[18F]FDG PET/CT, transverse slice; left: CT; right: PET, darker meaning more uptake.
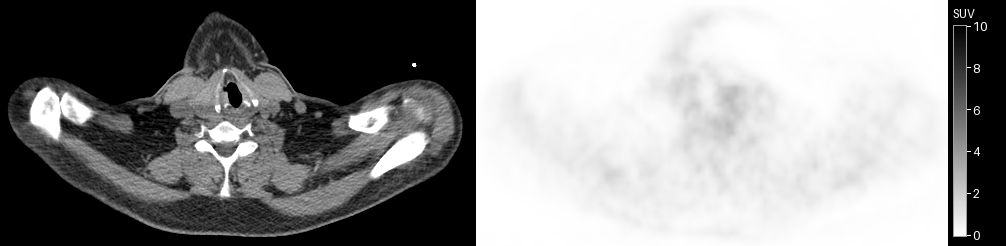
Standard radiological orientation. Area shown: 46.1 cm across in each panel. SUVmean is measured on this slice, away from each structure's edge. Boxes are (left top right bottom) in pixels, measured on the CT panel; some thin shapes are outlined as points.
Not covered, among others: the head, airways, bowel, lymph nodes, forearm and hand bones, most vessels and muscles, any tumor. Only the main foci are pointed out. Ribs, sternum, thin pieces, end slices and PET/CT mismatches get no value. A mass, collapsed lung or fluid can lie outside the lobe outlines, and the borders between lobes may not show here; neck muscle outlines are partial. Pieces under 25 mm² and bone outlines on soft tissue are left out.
The slice passes through the lower neck.
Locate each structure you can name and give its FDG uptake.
| Structure | Location | Uptake |
|---|---|---|
| left paraspinal muscles (part) | (234 158 265 191) | mean SUV 0.9 |
| right paraspinal muscles (part) | (186 157 219 188) | mean SUV 0.6 |
| left clavicle | (348 108 390 133) | mean SUV 0.5 |
| right clavicle | (61 95 92 121) | mean SUV 0.3 |
| left humerus | (417 104 425 119) | - |
| left scapula | outline 407,99 418,102 416,115 427,124 425,141 417,154 371,177 374,167 403,132 402,108 | mean SUV 0.8 |
| right scapula | (30 89 60 139) | mean SUV 0.7 |
| cervical vertebrae (parts of two levels) | (197 121 253 140) and (195 141 217 157) and outline 248,141 256,143 256,148 247,154 238,154 228,166 226,173 221,158 230,158 240,144 and (221 183 228 196) | mean SUV 1.5 |